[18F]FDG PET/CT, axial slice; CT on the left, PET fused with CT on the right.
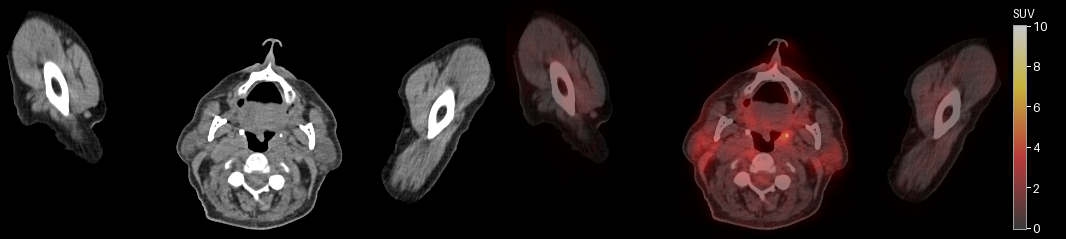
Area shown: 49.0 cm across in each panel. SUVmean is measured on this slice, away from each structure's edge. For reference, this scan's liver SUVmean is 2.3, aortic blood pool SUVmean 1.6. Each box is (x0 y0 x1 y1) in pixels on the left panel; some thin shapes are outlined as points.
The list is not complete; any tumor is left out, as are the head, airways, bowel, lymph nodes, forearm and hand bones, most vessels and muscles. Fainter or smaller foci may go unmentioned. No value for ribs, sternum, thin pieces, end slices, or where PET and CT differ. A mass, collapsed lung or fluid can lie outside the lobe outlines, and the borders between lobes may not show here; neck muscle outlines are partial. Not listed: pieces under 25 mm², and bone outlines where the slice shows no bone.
Level of the upper cervical spine.
[{"structure": "left humerus", "location": "(427 89 454 139)", "uptake": "mean SUV 0.8"}, {"structure": "right humerus", "location": "(44 60 68 115)", "uptake": "mean SUV 1.0"}, {"structure": "cervical vertebrae (parts of two levels)", "location": "(246 154 267 170) and (225 160 230 167) and (280 163 288 171) and (229 172 267 199) and (269 176 282 188)"}]
A focus of increased uptake lies at the level of the upper neck, left of the midline, in front of the spine, at (271 128 285 144); SUV up to 4.7 here. There is a focus of increased uptake at the level of the upper neck, far right of the midline (SUV up to 3.3 here), at (192 137 198 147). A focus of increased uptake lies at the level of the upper neck, far right of the midline, at (200 150 205 158); SUV up to 3.2 here.